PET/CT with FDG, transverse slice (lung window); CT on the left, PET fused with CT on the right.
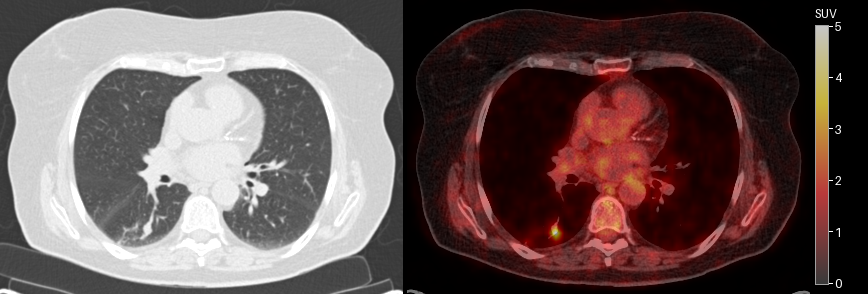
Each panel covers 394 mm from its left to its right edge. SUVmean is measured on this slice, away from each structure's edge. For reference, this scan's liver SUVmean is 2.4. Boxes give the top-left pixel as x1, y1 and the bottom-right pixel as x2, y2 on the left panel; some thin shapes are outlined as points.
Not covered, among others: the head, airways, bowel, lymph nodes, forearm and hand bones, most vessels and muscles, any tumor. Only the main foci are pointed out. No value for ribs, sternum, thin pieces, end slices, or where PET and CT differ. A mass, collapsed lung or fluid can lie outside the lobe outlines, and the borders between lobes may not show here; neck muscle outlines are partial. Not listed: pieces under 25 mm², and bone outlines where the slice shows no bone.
The slice passes through the chest.
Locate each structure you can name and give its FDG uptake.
The left lower lobe is at x1=222 y1=188 x2=317 y2=250, SUVmean 0.6, well below the liver. The right lower lobe is at x1=96 y1=182 x2=189 y2=247, SUVmean 0.7, well below the liver. The right middle lobe is at x1=82 y1=111 x2=164 y2=176, SUVmean 0.4, well below the liver. Left upper lobe, x1=228 y1=68 x2=331 y2=209, SUVmean 0.4, well below the liver. The right upper lobe is at outline 119,68 158,71 179,77 198,76 200,79 175,96 166,112 142,110 127,118 96,112 84,123 81,142 94,167 107,173 143,177 144,180 107,218 94,222 85,209 74,176 74,137 82,107 96,83, SUVmean 0.4, well below the liver. Left atrium, x1=187 y1=145 x2=234 y2=176, SUVmean 1.7, below the liver. Right atrium: x1=170 y1=97 x2=186 y2=124. Aorta, x1=179 y1=108 x2=218 y2=141 and x1=211 y1=179 x2=238 y2=206, SUVmean 1.8, below the liver. The junction of the right ventricular outflow tract and the main pulmonary artery is at x1=205 y1=85 x2=243 y2=119, SUVmean 1.4, below the liver. Pulmonary artery at x1=150 y1=162 x2=174 y2=176 and x1=258 y1=185 x2=266 y2=193. The left deep back muscles are at x1=207 y1=250 x2=247 y2=267, SUVmean 1.0. The right deep back muscles are at x1=151 y1=248 x2=195 y2=267, SUVmean 0.9. The left scapula is at x1=335 y1=193 x2=358 y2=225. Right scapula: x1=51 y1=200 x2=78 y2=237. Sternum: x1=186 y1=58 x2=225 y2=73. Vertebrae (parts of two levels) x1=182 y1=197 x2=218 y2=232 and x1=168 y1=240 x2=220 y2=255 and x1=198 y1=257 x2=203 y2=264: SUVmean 2.1. Right ribs: x1=114 y1=57 x2=128 y2=67 and x1=70 y1=93 x2=84 y2=144 and x1=71 y1=185 x2=86 y2=224 and x1=105 y1=244 x2=137 y2=258. Left ribs: x1=321 y1=91 x2=334 y2=132 and x1=325 y1=173 x2=335 y2=204 and x1=281 y1=225 x2=317 y2=256 and x1=219 y1=229 x2=226 y2=242.
A focus of increased uptake lies in the right lung field, in or next to the right lower lobe, at x1=145 y1=229 x2=152 y2=237; peak above SUV 5, the top of the scale.